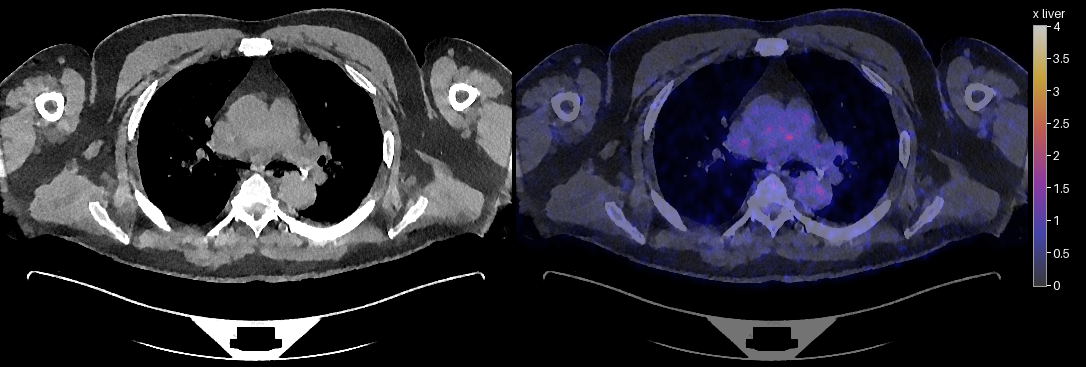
[18F]FDG PET/CT, transverse slice; left: CT; right: fused PET/CT.
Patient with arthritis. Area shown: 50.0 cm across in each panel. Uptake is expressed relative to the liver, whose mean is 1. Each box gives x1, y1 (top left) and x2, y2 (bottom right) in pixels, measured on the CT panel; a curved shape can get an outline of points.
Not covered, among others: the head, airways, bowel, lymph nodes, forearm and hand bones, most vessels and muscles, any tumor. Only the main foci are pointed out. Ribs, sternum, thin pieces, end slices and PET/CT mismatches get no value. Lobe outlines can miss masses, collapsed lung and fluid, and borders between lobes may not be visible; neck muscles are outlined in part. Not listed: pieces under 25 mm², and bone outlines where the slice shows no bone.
The slice passes through the chest.
Left lower lobe x1=301 y1=195 x2=355 y2=223: mean uptake 0.2 times the liver's. Right lower lobe, outline 232,171 237,174 237,180 217,216 205,223 187,223 170,216 200,203, mean uptake 0.3 times the liver's. Left upper lobe x1=272 y1=52 x2=383 y2=208: mean uptake 0.2 times the liver's. The right upper lobe is at x1=136 y1=57 x2=251 y2=214, mean uptake 0.2 times the liver's. The aorta is at x1=229 y1=95 x2=266 y2=131 and x1=279 y1=174 x2=315 y2=208, mean uptake 0.8 times the liver's. The pulmonary artery is at outline 278,96 290,99 293,104 294,134 313,155 319,169 313,174 304,174 280,149 262,158 232,152 235,144 254,138 266,126 272,101, mean uptake 0.8 times the liver's. Left deep back muscles x1=261 y1=227 x2=299 y2=251: mean uptake 0.3 times the liver's. The right deep back muscles are at x1=217 y1=226 x2=253 y2=251, mean uptake 0.3 times the liver's. Left humerus x1=450 y1=82 x2=478 y2=110: mean uptake 0.3 times the liver's. The right humerus is at x1=35 y1=91 x2=63 y2=121, mean uptake 0.2 times the liver's. The left scapula is at outline 421,197 427,200 423,213 391,237 391,229 399,225, mean uptake 0.4 times the liver's. Right scapula outline 93,201 102,206 109,219 126,235 126,242 118,239 93,217 89,208: mean uptake 0.5 times the liver's. The sternum is at x1=240 y1=38 x2=271 y2=54. The vertebrae (parts of two levels) are at x1=235 y1=175 x2=273 y2=205 and x1=240 y1=210 x2=248 y2=215 and x1=263 y1=210 x2=273 y2=215 and outline 272,213 276,215 276,219 269,220 257,237 250,225 243,220 235,220 237,215 242,215 251,216 254,221 257,221 and x1=278 y1=223 x2=287 y2=231, mean uptake 0.6 times the liver's. Right ribs: outline 157,79 156,86 137,119 133,134 129,137 127,132 129,121 135,104 147,87 and outline 135,190 159,210 168,229 161,228 143,211 and outline 233,200 238,208 220,231 206,238 198,238 228,215 232,209. The left ribs are at x1=346 y1=66 x2=374 y2=92 and x1=383 y1=130 x2=393 y2=166 and outline 369,201 373,201 373,206 364,219 344,234 327,240 292,231 277,212 278,206 308,226 326,229 346,220.